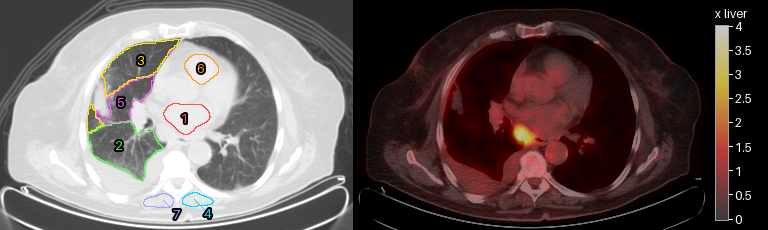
FDG PET/CT, axial view (lung window); CT on the left, PET fused with CT on the right.
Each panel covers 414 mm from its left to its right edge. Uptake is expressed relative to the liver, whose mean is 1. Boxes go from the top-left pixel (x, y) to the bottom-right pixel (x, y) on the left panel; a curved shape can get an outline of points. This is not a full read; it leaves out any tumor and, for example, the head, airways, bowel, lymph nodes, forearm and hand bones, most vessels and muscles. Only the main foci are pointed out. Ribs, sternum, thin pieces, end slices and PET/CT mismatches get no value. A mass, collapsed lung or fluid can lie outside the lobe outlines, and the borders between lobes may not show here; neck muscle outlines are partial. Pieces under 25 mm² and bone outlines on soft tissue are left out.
Thoracic level.
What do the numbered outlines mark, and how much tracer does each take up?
1: left atrium, mean uptake 0.8 times the liver's
2: right lower lobe, mean uptake 0.4 times the liver's
3: right upper lobe
4: left deep back muscles, mean uptake 0.4 times the liver's
5: right middle lobe
6: right ventricle, mean uptake 0.6 times the liver's
7: right deep back muscles, mean uptake 0.4 times the liver's
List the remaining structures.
Left lower lobe: (197, 103) to (277, 190); mean uptake 0.3 times the liver's
Left upper lobe: outline (204, 36) (226, 37) (253, 55) (268, 78) (274, 102) (265, 104) (235, 125) (223, 126) (229, 110) (236, 103) (237, 75) (226, 59) (184, 39); mean uptake 0.2 times the liver's
Myocardium: (201, 75) to (234, 112)
Right atrium: (153, 68) to (164, 91)
Aorta: (165, 76) to (195, 100) and (188, 141) to (210, 164); mean uptake 0.9 times the liver's
Left scapula: (279, 148) to (300, 173)
Right scapula: (50, 151) to (85, 184)
Sternum: (164, 24) to (189, 37)
Vertebrae (parts of two levels): (164, 152) to (188, 177) and (165, 181) to (172, 187) and (183, 181) to (190, 187) and (163, 186) to (191, 200)
Right ribs: (85, 58) to (108, 95) and (80, 124) to (85, 149) and (86, 165) to (99, 186) and (148, 173) to (165, 194) and (110, 195) to (127, 202)
Left ribs: (274, 90) to (280, 112) and (275, 130) to (282, 152) and (254, 166) to (272, 189) and outline (190, 174) (203, 185) (225, 195) (211, 195) (205, 193) (193, 184) (189, 177)
There is a focus of increased uptake in the chest, near the midline, next to the right lower lobe and the left atrium (peak uptake 3.7 times the liver's mean), at (154, 123) to (182, 146).